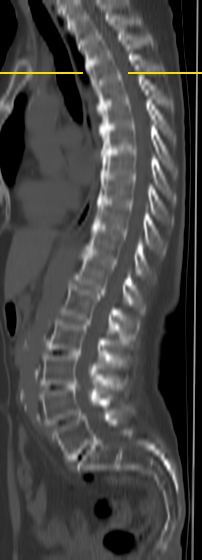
The yellow line on this side view shows where the following axial slice lies.
The line crosses the T4 vertebral body.
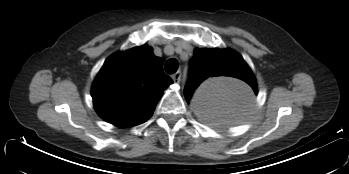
Axial CT, soft-tissue window.
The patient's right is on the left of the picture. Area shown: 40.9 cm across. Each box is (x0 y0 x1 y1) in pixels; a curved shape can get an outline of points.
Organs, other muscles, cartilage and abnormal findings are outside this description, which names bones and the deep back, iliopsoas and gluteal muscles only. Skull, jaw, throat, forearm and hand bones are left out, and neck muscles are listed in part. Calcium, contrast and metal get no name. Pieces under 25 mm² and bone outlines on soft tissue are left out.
| Structure | Location |
|---|---|
| T4 | (158 88 185 113) and (157 122 184 151) |
| part of T5 | (186 128 197 136) and (175 119 185 126) and (144 129 152 135) and (157 119 166 124) |
| left rib 1 | (214 40 224 46) |
| left rib 2 | (243 55 253 69) |
| left rib 3 | (257 92 264 106) |
| left rib 4 | (226 126 248 135) |
| left rib 5 | outline 186,114 191,119 212,131 215,135 208,136 200,134 187,120 |
| right rib 1 | (121 39 136 49) |
| right rib 2 | (91 59 103 77) |
| right rib 3 | (86 95 91 107) |
| right rib 4 | (99 122 113 131) |
| right rib 5 | (132 114 156 134) |
| sternum | (152 22 200 40) |
| left scapula | outline 281,107 290,108 290,112 279,118 274,129 266,135 253,140 247,146 246,151 240,153 232,151 270,130 276,123 278,110 |
| right scapula | outline 64,103 68,105 74,122 83,125 97,137 110,136 122,141 123,145 109,142 98,149 94,147 95,141 91,136 82,128 71,124 66,112 56,110 57,105 |
| left paraspinal muscles | (175 132 198 148) |
| right paraspinal muscles | (145 129 167 146) |